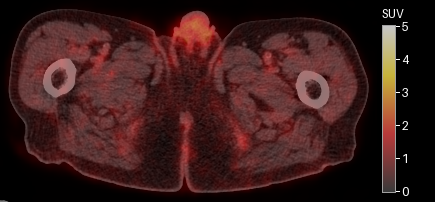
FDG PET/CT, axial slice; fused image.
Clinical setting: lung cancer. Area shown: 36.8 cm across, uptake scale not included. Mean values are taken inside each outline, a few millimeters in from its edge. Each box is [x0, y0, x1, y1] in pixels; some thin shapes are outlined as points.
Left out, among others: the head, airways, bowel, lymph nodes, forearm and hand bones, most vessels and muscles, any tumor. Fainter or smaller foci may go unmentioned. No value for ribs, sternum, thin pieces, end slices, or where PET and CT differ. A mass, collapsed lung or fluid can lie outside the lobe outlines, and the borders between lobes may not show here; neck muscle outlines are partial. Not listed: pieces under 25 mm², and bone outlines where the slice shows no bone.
Upper thighs.
Outlined structures:
Left gluteus maximus: [251, 120, 319, 165]; SUVmean about 0.6
Right gluteus maximus: [58, 112, 134, 165]; SUVmean about 0.7
Left femur: [296, 70, 329, 108]; SUVmean about 0.5
Right femur: [43, 58, 75, 97]; SUVmean about 0.6